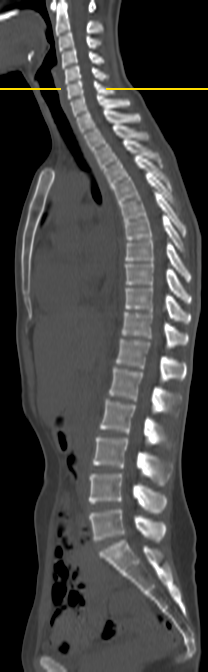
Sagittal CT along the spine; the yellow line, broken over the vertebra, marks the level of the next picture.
Level: C6.
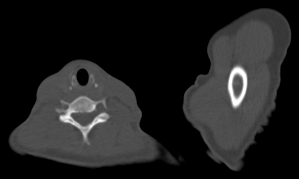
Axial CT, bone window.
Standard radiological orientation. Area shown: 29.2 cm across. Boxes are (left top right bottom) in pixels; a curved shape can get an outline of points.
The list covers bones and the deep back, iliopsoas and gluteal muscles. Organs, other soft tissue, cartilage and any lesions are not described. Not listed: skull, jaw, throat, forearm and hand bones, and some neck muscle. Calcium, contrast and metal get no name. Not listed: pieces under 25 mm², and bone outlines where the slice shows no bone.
Structures:
C6 vertebra: outline 79,96 92,101 105,99 105,107 97,103 95,110 70,114 82,127 94,118 105,119 88,130 85,141 79,128 60,120 56,110 67,110 68,105 60,101 72,102
Part of C7: (97 113 108 120)
Left humerus: (227 63 247 110)
Left deep back muscles (part): (95 135 106 147)
Right deep back muscles (part): (62 137 70 142)